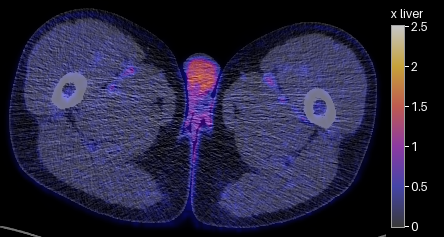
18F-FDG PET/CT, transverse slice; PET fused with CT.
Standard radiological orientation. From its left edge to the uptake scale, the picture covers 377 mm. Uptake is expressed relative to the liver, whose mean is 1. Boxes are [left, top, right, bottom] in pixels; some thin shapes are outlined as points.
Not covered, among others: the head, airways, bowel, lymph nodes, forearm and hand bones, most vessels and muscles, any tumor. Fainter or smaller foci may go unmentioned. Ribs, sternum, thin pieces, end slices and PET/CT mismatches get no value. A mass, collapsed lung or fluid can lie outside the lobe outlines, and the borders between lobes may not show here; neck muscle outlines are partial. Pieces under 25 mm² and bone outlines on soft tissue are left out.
Level of the upper thighs, below the pelvic bones.
| Structure | Location | Uptake |
|---|---|---|
| left gluteus maximus | [226, 140, 335, 213] | mean uptake 0.2 times the liver's |
| right gluteus maximus | [42, 126, 155, 204] | mean uptake 0.2 times the liver's |
| left femur | [304, 87, 335, 128] | mean uptake 0.2 times the liver's |
| right femur | [51, 72, 86, 109] | mean uptake 0.2 times the liver's |